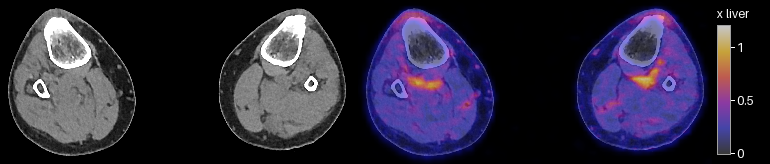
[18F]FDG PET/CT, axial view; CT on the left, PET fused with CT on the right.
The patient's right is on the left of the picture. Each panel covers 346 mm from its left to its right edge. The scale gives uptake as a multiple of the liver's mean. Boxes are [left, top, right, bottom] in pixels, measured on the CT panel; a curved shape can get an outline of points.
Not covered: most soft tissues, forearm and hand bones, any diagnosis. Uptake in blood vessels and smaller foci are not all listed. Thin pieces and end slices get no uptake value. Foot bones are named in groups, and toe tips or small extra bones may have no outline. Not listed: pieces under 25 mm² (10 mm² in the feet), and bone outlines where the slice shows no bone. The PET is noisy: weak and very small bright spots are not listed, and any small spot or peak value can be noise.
Lower legs.
The left fibula is at [305, 77, 317, 91]. Right fibula at [33, 80, 48, 97]. The left tibia is at [261, 15, 306, 66], mean uptake 0.1 times the liver's. Right tibia, [43, 17, 91, 68], mean uptake 0.1 times the liver's.